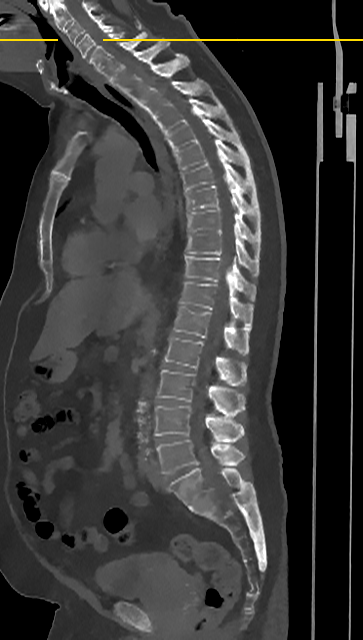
Sagittal CT along the spine; the yellow line, broken over the vertebra, marks the level of the next picture.
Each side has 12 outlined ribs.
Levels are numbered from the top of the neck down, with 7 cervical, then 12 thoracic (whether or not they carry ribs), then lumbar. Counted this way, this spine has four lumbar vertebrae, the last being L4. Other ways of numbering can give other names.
The slice is at C4.
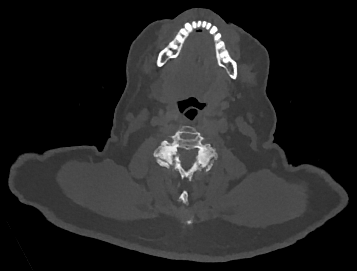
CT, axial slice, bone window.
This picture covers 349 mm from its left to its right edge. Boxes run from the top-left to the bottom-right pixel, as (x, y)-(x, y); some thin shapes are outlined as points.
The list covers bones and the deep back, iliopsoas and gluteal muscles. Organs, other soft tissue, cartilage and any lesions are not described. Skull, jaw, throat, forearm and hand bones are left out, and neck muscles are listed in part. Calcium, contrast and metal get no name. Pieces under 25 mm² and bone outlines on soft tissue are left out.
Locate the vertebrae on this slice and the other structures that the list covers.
| Structure | Location |
|---|---|
| part of C3 | (177, 126)-(196, 133) |
| C4 vertebra | (156, 132)-(215, 154) |
| part of C5 | (187, 155)-(216, 176) and (154, 152)-(183, 174) |
| part of C6 | (181, 188)-(187, 200) |
| part of C7 | (184, 217)-(192, 226) |
| left deep back muscles (part) | (192, 176)-(219, 211) |
| right deep back muscles (part) | (150, 179)-(172, 204) |